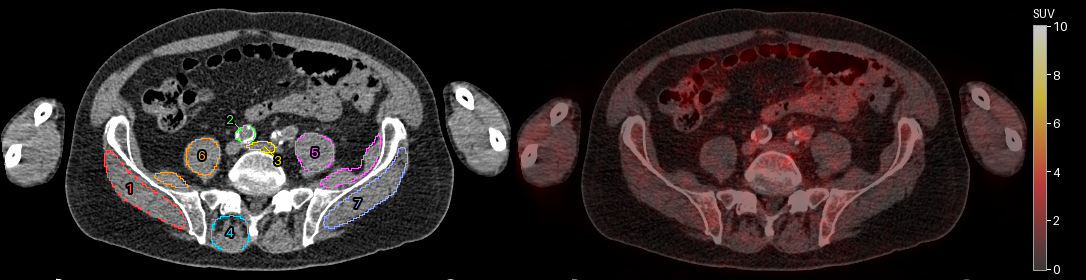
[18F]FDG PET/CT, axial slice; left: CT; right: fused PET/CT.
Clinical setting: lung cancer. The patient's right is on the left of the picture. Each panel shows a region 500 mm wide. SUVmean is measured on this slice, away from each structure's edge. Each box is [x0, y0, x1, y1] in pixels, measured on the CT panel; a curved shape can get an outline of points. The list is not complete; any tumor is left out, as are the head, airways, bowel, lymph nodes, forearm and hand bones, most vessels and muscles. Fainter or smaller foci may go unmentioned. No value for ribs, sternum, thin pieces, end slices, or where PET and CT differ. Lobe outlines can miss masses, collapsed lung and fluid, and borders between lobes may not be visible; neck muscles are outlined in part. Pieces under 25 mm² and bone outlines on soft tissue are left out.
Pelvis.
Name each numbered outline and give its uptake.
1: right gluteus medius, SUVmean about 0.8
2: right iliac artery, SUVmean about 2.1
3: left iliac vein
4: right deep back muscles, SUVmean about 0.8
5: left psoas and iliacus, SUVmean about 0.9
6: right psoas and iliacus, SUVmean about 0.7
7: left gluteus medius, SUVmean about 0.6
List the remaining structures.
Left common iliac artery: [272, 125, 296, 144]; SUVmean about 2.4
Right common iliac vein: [224, 141, 240, 155]
Left deep back muscles: [261, 218, 297, 251]; SUVmean about 0.8
Right gluteus maximus: [174, 235, 187, 240]
Left ilium: outline 385,116 397,118 405,130 390,163 337,198 320,218 311,243 304,246 304,219 315,188 342,190 371,171 380,157 381,124; SUVmean about 1.5
Right ilium: outline 118,115 128,119 131,155 147,175 175,192 197,193 207,227 203,243 189,232 189,222 180,205 134,171 107,141 106,124; SUVmean about 1.4
Sacrum: [235, 184, 313, 209] and [200, 188, 239, 209] and [249, 212, 267, 232]; SUVmean about 1.1
Vertebra: [229, 152, 285, 183] and [274, 205, 285, 212] and [229, 207, 239, 212]; SUVmean about 1.9